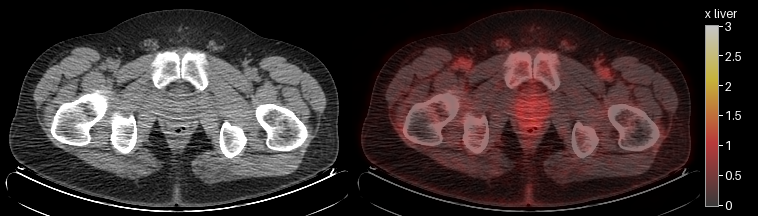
18F-FDG PET/CT, axial view; CT on the left, PET fused with CT on the right.
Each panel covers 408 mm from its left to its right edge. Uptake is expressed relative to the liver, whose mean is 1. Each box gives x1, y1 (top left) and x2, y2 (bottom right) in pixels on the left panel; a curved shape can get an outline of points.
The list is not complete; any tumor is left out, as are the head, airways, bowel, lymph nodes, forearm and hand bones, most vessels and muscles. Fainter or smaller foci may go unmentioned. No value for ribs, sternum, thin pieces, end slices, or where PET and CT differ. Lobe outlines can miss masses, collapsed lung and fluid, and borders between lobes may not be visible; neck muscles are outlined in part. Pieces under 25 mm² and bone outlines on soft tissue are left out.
The slice passes through the pelvis.
Anatomy and uptake:
- Left gluteus maximus: x1=195 y1=155 x2=297 y2=182; mean uptake 0.2 times the liver's
- Right gluteus maximus: x1=74 y1=150 x2=156 y2=178; mean uptake 0.3 times the liver's
- Left iliopsoas: x1=260 y1=82 x2=276 y2=99; mean uptake 0.2 times the liver's
- Right iliopsoas: x1=82 y1=70 x2=103 y2=87; mean uptake 0.3 times the liver's
- Left pubic bone: x1=181 y1=53 x2=207 y2=90; mean uptake 0.6 times the liver's
- Left ischium: x1=220 y1=122 x2=246 y2=157; mean uptake 0.4 times the liver's
- Right pubic bone: x1=152 y1=53 x2=179 y2=87; mean uptake 0.6 times the liver's
- Right ischium: x1=111 y1=116 x2=135 y2=153; mean uptake 0.4 times the liver's
- Left femur: x1=256 y1=103 x2=306 y2=150; mean uptake 0.2 times the liver's
- Right femur: x1=51 y1=90 x2=108 y2=145; mean uptake 0.3 times the liver's